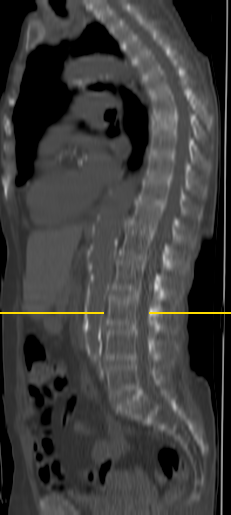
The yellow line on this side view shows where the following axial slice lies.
The slice is at L3.
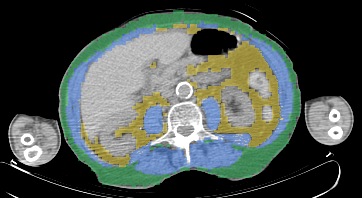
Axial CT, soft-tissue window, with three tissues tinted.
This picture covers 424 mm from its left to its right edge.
Cross-sectional areas at the third lumbar vertebra:
Blue: skeletal muscle, 94 cm²
Yellow: visceral fat, 76 cm²
Green: subcutaneous fat, 85 cm²